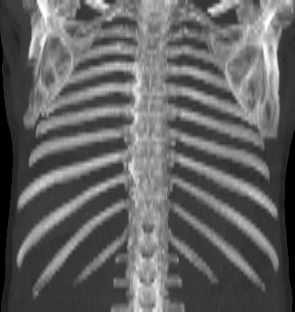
Thick-slab coronal CT projection of the posterior ribs.
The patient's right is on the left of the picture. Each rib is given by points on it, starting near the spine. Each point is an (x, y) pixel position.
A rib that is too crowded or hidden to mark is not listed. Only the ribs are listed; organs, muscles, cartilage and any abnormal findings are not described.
Right 1st rib: (128, 3) (107, 9)
Right 2nd rib: (127, 14)
Right 3rd rib: (124, 32) (103, 33)
Right 4th rib: (122, 47) (101, 51)
Right 5th rib: (121, 66) (100, 70) (79, 76)
Right 6th rib: (120, 89) (99, 89) (78, 97)
Right 7th rib: (120, 109) (99, 112) (78, 118)
Right 8th rib: (119, 131) (98, 135) (77, 140)
Right 9th rib: (119, 155) (98, 164) (77, 170)
Right 10th rib: (119, 180) (98, 189) (77, 203)
Right 11th rib: (119, 205) (97, 220) (76, 239)
Right 12th rib: (118, 243) (96, 262) (76, 281)
Left 1st rib: (186, 7) (206, 15)
Left 2nd rib: (183, 19)
Left 3rd rib: (182, 35) (203, 37)
Left 4th rib: (180, 51) (201, 54)
Left 5th rib: (179, 69) (199, 73) (220, 81)
Left 6th rib: (178, 90) (199, 97) (220, 105)
Left 7th rib: (178, 110) (199, 118) (219, 126)
Left 8th rib: (177, 134) (198, 143) (219, 151)
Left 9th rib: (177, 157) (198, 168) (219, 178)
Left 10th rib: (177, 180) (198, 193) (219, 206)
Left 11th rib: (177, 208) (197, 224) (218, 242)
Left 12th rib: (176, 243) (196, 261) (216, 279)